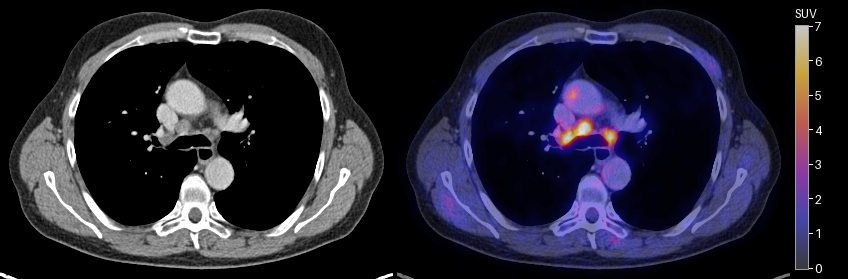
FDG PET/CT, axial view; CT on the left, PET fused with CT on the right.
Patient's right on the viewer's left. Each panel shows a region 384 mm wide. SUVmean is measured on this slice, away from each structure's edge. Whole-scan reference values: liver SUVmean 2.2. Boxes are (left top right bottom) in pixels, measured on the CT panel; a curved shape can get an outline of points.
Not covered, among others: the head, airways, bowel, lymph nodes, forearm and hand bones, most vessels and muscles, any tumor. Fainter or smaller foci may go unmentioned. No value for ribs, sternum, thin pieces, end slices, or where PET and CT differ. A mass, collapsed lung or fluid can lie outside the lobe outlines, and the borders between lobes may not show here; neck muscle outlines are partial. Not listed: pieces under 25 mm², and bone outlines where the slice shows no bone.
Chest.
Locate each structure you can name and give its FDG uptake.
On this slice:
- Left lower lobe: (215 167 303 229) and (222 139 231 152); SUVmean 0.2, well below the liver
- Right lower lobe: (75 130 195 225); SUVmean 0.2, well below the liver
- Left upper lobe: (187 42 321 192); SUVmean 0.3, well below the liver
- Right upper lobe: (75 42 191 171); SUVmean 0.4, well below the liver
- Aorta: (167 79 206 115) and (204 155 234 189); SUVmean 1.6, below the liver
- Left deep back muscles: (199 232 234 251); SUVmean 1.6
- Right deep back muscles: (152 230 191 249); SUVmean 1.0
- Left scapula: outline 343,168 349,171 349,175 335,191 330,202 315,217 295,230 298,223 313,216 328,201
- Right scapula: outline 47,171 50,171 54,176 55,188 60,198 82,219 94,225 100,236 62,204 45,180 44,174
- Sternum: (188 30 219 43)
- Vertebrae (parts of two levels): (181 176 209 198) and outline 185,203 204,204 209,219 228,230 228,237 221,237 204,226 195,231 181,226 168,234 158,234 164,224 181,217 and (190 233 197 246); SUVmean 1.7
- Right ribs: (104 36 141 62) and (70 95 78 117) and (67 141 75 166) and (84 193 121 229) and (152 202 180 230)
- Left ribs: (269 36 292 52) and (319 90 328 120) and (315 153 323 182) and (209 203 222 220) and (265 207 301 235)
There is a focus of increased uptake in the chest, right of the midline (peak above SUV 7, the top of the scale), at (159 119 197 147). There is a focus of increased uptake in the chest, left of the midline (peak above SUV 7, the top of the scale), at (205 128 221 147).